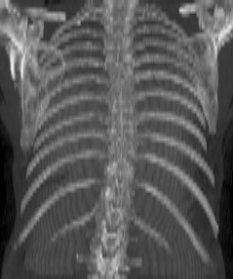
CT, coronal projection of the back half of the rib cage (maximum intensity).
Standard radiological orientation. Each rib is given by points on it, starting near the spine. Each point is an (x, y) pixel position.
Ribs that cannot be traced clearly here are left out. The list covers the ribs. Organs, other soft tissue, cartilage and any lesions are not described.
Right 1st rib: (91, 7)
Right 2nd rib: (90, 18) (67, 23)
Right 3rd rib: (89, 32) (68, 36)
Right 4th rib: (89, 45) (68, 49)
Right 5th rib: (90, 62) (70, 65)
Right 6th rib: (91, 78) (71, 82) (52, 96)
Right 7th rib: (93, 95) (72, 99) (51, 111)
Right 8th rib: (93, 116) (72, 120) (51, 130)
Right 9th rib: (93, 132) (72, 137) (51, 147)
Right 10th rib: (92, 153) (71, 157) (49, 171)
Right 11th rib: (89, 182) (67, 188) (44, 207)
Right 12th rib: (84, 219) (61, 232)
Left 1st rib: (149, 7)
Left 2nd rib: (148, 17)
Left 3rd rib: (147, 28) (168, 32)
Left 4th rib: (147, 41) (168, 45)
Left 5th rib: (148, 57) (169, 59)
Left 6th rib: (149, 73) (170, 76) (192, 89)
Left 7th rib: (151, 91) (172, 96) (193, 107)
Left 8th rib: (151, 116) (172, 118) (193, 129)
Left 9th rib: (151, 135) (172, 142) (192, 155)
Left 10th rib: (150, 156) (170, 167) (189, 183)
Left 11th rib: (147, 187) (166, 200) (183, 222)
Left 12th rib: (141, 225) (160, 239)